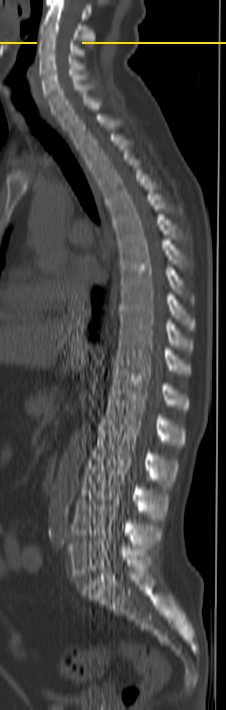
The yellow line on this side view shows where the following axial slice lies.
The line crosses the C3 vertebral body.
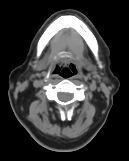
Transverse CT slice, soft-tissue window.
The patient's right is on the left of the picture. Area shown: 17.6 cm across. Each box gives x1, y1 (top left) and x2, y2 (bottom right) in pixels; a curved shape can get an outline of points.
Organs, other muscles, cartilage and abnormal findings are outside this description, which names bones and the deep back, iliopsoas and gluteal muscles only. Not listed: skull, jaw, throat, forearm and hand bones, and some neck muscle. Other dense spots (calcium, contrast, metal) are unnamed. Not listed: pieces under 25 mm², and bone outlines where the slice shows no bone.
Anatomy:
- Part of C2: x1=60 y1=108 x2=72 y2=119
- C3 vertebra: x1=44 y1=80 x2=85 y2=104